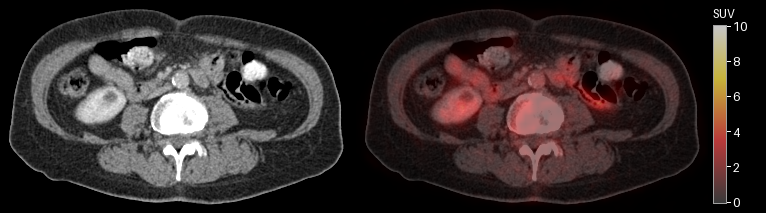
FDG PET/CT, transverse slice; left: CT; right: fused PET/CT.
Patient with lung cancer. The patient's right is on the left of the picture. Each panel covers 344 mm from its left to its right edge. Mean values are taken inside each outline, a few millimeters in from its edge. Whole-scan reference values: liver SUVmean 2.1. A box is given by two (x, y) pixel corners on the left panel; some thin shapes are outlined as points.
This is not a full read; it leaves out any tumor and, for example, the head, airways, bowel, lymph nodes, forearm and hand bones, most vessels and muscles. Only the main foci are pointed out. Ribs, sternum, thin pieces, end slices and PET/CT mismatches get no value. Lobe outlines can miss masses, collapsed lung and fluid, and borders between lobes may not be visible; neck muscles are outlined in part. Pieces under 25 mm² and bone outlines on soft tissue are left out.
Abdominal level.
The right kidney is at (77, 87)-(125, 123), mean SUV 2.5, above the liver. The aorta is at (172, 72)-(188, 87), mean SUV 1.9, similar to the liver. The IVC is at (150, 87)-(165, 95). Left paraspinal muscles (186, 139)-(253, 183): mean SUV 0.7. Right paraspinal muscles (101, 150)-(173, 183): mean SUV 0.7. The left psoas muscle is at (209, 96)-(234, 129), mean SUV 1.0. Right psoas muscle (120, 102)-(146, 134): mean SUV 1.0. Vertebrae (parts of two levels) (150, 93)-(206, 134) and (194, 141)-(206, 155) and outline (192, 144) (194, 152) (183, 156) (179, 178) (177, 178) (177, 161) (173, 155) (164, 154) (164, 148) (171, 145) (179, 155) (184, 145): mean SUV 2.1.